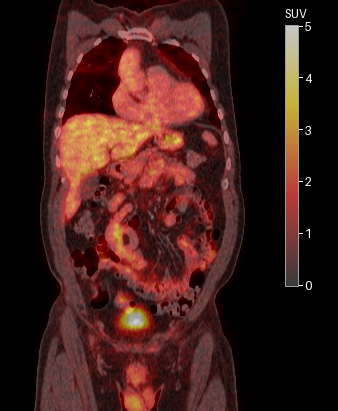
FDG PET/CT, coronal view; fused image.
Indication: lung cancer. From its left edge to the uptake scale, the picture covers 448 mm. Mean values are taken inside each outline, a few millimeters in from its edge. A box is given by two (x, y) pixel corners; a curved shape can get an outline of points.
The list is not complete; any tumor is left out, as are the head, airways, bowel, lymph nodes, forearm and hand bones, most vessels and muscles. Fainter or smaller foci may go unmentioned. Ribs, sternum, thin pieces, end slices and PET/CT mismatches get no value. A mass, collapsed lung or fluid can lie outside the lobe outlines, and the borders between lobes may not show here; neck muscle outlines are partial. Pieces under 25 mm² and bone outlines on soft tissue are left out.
The plane lies in the front part of the trunk.
[{"structure": "urinary bladder", "location": "(131, 323)-(136, 326)"}, {"structure": "gallbladder", "location": "(79, 169)-(97, 200)", "uptake": "SUVmean 1.2"}, {"structure": "liver", "location": "outline (79, 114) (100, 114) (106, 118) (118, 118) (130, 124) (162, 128) (163, 130) (147, 136) (132, 153) (123, 157) (110, 157) (99, 168) (86, 168) (83, 170) (78, 176) (79, 205) (71, 217) (67, 217) (65, 201) (70, 182) (59, 157) (59, 137) (61, 129) (68, 118)", "uptake": "SUVmean 2.6"}, {"structure": "right middle lobe", "location": "(63, 81)-(116, 121)", "uptake": "SUVmean 0.5"}, {"structure": "left upper lobe", "location": "outline (161, 45) (177, 47) (196, 62) (196, 67) (207, 86) (212, 106) (217, 113) (218, 125) (212, 123) (209, 119) (211, 107) (205, 96) (199, 91) (199, 88) (192, 82) (190, 77) (177, 68) (161, 52)", "uptake": "SUVmean 0.8"}, {"structure": "right upper lobe", "location": "(72, 38)-(125, 83)", "uptake": "SUVmean 0.8"}, {"structure": "pancreas", "location": "outline (146, 148) (156, 149) (147, 156) (135, 177) (130, 181) (125, 181) (124, 178) (131, 161)", "uptake": "SUVmean 1.6"}, {"structure": "spleen", "location": "(202, 131)-(215, 144)", "uptake": "SUVmean 1.4"}, {"structure": "stomach", "location": "(154, 129)-(182, 149) and (114, 160)-(129, 177)", "uptake": "SUVmean 2.3"}, {"structure": "myocardium", "location": "(158, 83)-(204, 123)", "uptake": "SUVmean 1.7"}, {"structure": "right atrium", "location": "(111, 83)-(135, 119)", "uptake": "SUVmean 1.9"}, {"structure": "left ventricle", "location": "(172, 88)-(198, 115)", "uptake": "SUVmean 1.8"}, {"structure": "right ventricle", "location": "(133, 71)-(174, 125)", "uptake": "SUVmean 1.9"}, {"structure": "aorta", "location": "(119, 49)-(142, 91)", "uptake": "SUVmean 2.2"}, {"structure": "portal and splenic vein", "location": "(107, 143)-(112, 147)"}, {"structure": "pulmonary artery", "location": "(147, 66)-(161, 76)", "uptake": "SUVmean 1.1"}, {"structure": "sternum", "location": "(123, 28)-(151, 40)"}, {"structure": "right ribs", "location": "(95, 39)-(100, 46) and (77, 54)-(82, 63) and (68, 71)-(72, 80) and (63, 90)-(67, 98) and (58, 107)-(63, 117) and (54, 128)-(59, 136) and (56, 156)-(59, 166)"}, {"structure": "left ribs", "location": "(167, 39)-(177, 46) and (191, 54)-(196, 61) and (201, 69)-(206, 78) and (210, 90)-(214, 98) and (218, 109)-(221, 119) and (224, 131)-(226, 144) and (226, 158)-(229, 168)"}]
On PET there is increased uptake at (125, 312)-(143, 326), in or next to the urinary bladder (peak above SUV 5, the top of the scale).